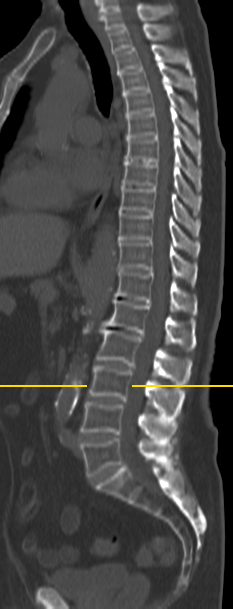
The yellow line on this side view shows where the following axial slice lies.
Level: L3.
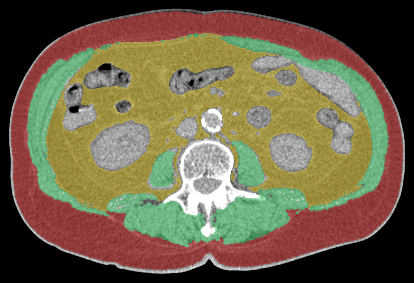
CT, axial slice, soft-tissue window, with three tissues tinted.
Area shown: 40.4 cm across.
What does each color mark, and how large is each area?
Red: subcutaneous fat, 238 cm²
Yellow: visceral fat, 261 cm²
Green: skeletal muscle, 148 cm²